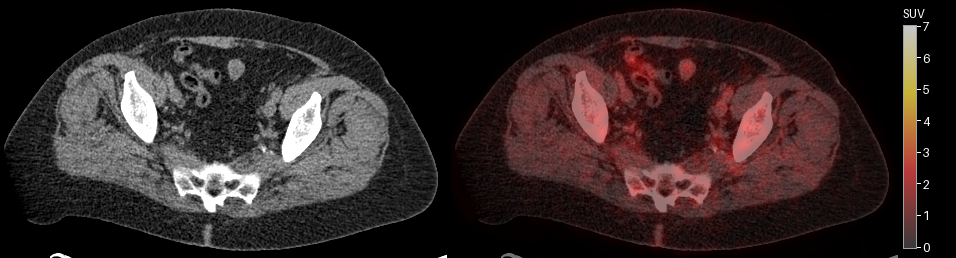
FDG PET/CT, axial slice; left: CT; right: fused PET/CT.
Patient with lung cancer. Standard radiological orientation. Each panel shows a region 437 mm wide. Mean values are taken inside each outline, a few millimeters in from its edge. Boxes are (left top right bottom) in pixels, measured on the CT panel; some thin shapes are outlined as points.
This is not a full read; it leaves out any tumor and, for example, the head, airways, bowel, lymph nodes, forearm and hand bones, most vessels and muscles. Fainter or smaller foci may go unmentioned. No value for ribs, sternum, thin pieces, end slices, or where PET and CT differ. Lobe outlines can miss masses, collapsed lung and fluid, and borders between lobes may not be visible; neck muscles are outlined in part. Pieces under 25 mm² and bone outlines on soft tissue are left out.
The slice passes through the pelvis.
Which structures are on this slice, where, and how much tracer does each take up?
| Structure | Location | Uptake |
|---|---|---|
| left iliac artery | (272 86 282 99) | - |
| right iliac artery | (164 72 173 87) | - |
| left iliac vein | (263 99 276 116) | - |
| right iliac vein | (169 88 182 104) | - |
| left deep back muscles | (228 202 239 211) | - |
| right deep back muscles | (194 200 200 205) | - |
| left gluteus maximus | (254 165 371 213) | SUVmean about 0.8 |
| right gluteus maximus | (57 137 176 204) | SUVmean about 0.7 |
| left gluteus medius | (297 103 382 170) | SUVmean about 0.9 |
| right gluteus medius | (60 82 137 151) | SUVmean about 0.9 |
| left gluteus minimus | outline 340,97 347,100 348,104 340,115 336,131 322,145 315,147 326,125 329,109 | SUVmean about 1.0 |
| right gluteus minimus | outline 101,75 110,79 114,98 130,130 117,125 104,107 98,91 | SUVmean about 0.9 |
| left iliopsoas | (280 77 345 114) | SUVmean about 0.9 |
| right iliopsoas | (115 57 165 102) | SUVmean about 1.0 |
| left ilium | (281 92 320 161) | SUVmean about 1.7 |
| right ilium | (121 72 156 142) | SUVmean about 1.5 |
| sacrum | (174 163 259 211) | SUVmean about 1.2 |